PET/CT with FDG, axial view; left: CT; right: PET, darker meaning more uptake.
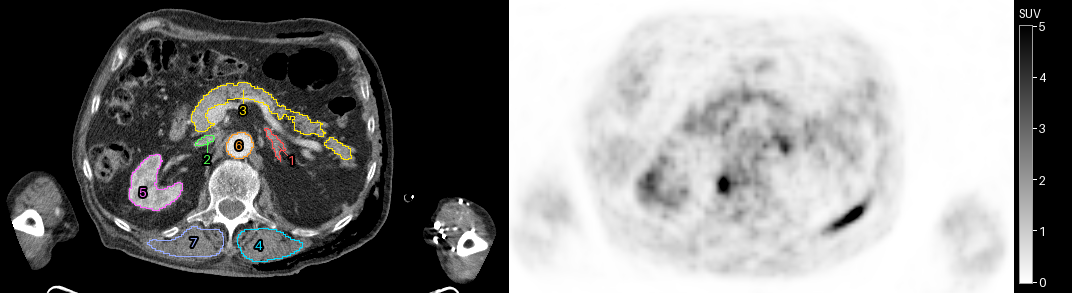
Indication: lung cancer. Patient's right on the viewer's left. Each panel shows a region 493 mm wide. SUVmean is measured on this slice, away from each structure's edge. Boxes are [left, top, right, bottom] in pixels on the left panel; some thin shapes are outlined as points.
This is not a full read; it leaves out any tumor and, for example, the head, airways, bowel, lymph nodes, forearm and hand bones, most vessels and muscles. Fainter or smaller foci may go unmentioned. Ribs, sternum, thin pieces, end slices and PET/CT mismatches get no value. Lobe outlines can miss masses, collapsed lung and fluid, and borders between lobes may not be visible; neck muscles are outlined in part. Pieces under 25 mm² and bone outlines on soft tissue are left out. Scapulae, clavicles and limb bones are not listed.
The slice passes through the abdomen.
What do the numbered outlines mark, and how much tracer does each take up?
1: left adrenal gland
2: inferior vena cava
3: pancreas, SUVmean about 1.8
4: left deep back muscles, SUVmean about 0.8
5: right kidney, SUVmean about 2.5
6: aorta, SUVmean about 1.8
7: right deep back muscles, SUVmean about 0.8
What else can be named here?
Portal and splenic vein: [206, 103, 233, 122] and [289, 135, 322, 151] and [263, 105, 283, 133]; SUVmean about 1.3
Vertebra: [188, 162, 274, 235]; SUVmean about 1.8 away from the focus
Right ribs: [111, 52, 122, 70] and [92, 97, 99, 113] and [84, 160, 91, 179] and [115, 219, 130, 230] and [164, 228, 177, 236]
Left ribs: [359, 80, 368, 98] and [369, 119, 373, 131] and [368, 163, 374, 182] and [332, 215, 350, 231] and [292, 229, 316, 235]
A focus of increased uptake lies in the spine, at [209, 176, 220, 191]; peak over SUV 5, where the scale ends.
There is increased uptake at [325, 206, 353, 226] (peak over SUV 5, where the scale ends).